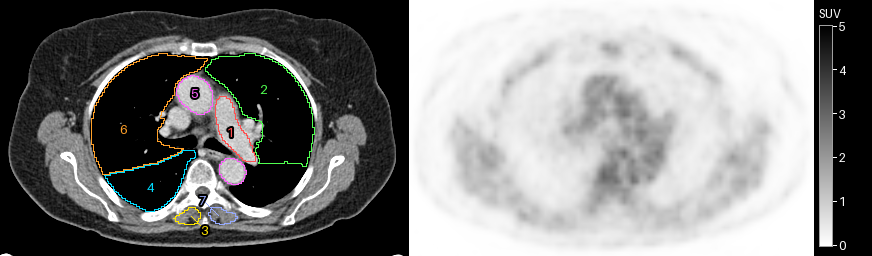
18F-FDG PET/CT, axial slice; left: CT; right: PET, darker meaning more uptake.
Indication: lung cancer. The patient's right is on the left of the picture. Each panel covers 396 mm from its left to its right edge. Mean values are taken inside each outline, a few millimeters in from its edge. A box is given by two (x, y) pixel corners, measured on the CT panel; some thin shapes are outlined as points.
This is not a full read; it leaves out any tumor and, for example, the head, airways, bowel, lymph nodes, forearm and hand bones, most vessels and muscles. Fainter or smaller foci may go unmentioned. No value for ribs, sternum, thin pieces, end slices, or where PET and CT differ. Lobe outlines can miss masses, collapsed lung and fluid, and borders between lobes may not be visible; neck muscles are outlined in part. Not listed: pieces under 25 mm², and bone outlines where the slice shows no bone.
The slice passes through the chest.
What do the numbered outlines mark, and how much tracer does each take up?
1: pulmonary artery, SUVmean 2.0
2: left upper lobe, SUVmean 0.5
3: right deep back muscles, SUVmean 0.9
4: right lower lobe, SUVmean 0.5
5: aorta, SUVmean 1.9
6: right upper lobe, SUVmean 0.5
7: left deep back muscles, SUVmean 1.0
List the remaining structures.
Left lower lobe: (230, 162)-(306, 206); SUVmean 0.5
Left scapula: outline (335, 156) (342, 156) (343, 160) (331, 170) (327, 185) (318, 194) (304, 201) (298, 207) (292, 223) (284, 223) (302, 200) (316, 193) (325, 184) (330, 161)
Right scapula: outline (64, 152) (73, 155) (78, 180) (90, 192) (105, 202) (115, 215) (115, 220) (109, 218) (103, 203) (86, 192) (76, 181) (73, 166) (61, 157)
Sternum: (190, 43)-(216, 55)
Vertebra: (176, 159)-(230, 214); SUVmean 2.5
Right ribs: (88, 56)-(138, 114) and (101, 179)-(121, 206) and outline (183, 185) (185, 193) (176, 200) (176, 206) (169, 214) (157, 220) (145, 220) (142, 217) (145, 213) (155, 212) (170, 204)
Left ribs: outline (265, 48) (267, 52) (283, 59) (297, 73) (314, 101) (317, 117) (315, 118) (313, 114) (312, 102) (301, 82) (280, 61) (262, 54) and (292, 168)-(311, 197) and (218, 183)-(226, 193) and (233, 200)-(269, 215)